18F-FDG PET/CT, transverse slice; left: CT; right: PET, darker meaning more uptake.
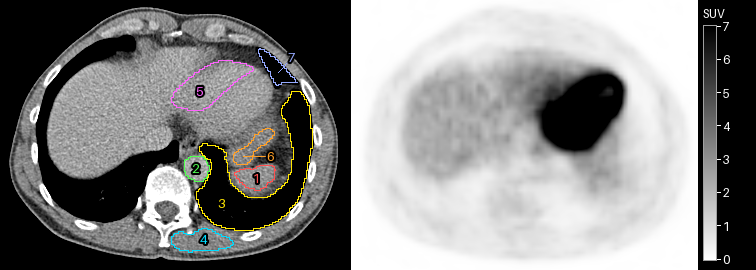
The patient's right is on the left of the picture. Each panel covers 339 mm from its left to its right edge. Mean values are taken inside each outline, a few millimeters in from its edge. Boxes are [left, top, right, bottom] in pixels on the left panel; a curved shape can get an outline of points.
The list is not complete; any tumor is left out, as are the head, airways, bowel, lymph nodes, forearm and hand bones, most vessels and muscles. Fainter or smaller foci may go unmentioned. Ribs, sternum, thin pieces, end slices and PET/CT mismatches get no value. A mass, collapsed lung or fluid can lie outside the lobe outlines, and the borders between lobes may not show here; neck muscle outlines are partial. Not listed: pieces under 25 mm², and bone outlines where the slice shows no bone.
Level of the lung bases and upper abdomen.
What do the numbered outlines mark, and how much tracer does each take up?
1: spleen, SUVmean 2.5
2: aorta, SUVmean 1.3
3: left lower lobe, SUVmean 0.7
4: left deep back muscles, SUVmean 0.7
5: right ventricle, SUVmean 4.8
6: stomach
7: left upper lobe
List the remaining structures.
Liver: [48, 48, 200, 176]; SUVmean 2.3
Right lower lobe: outline 84,49 107,51 110,55 74,71 53,97 44,137 52,164 73,179 96,179 130,157 163,151 171,142 178,145 177,158 154,165 147,172 137,202 126,215 112,221 81,218 57,204 48,192 39,164 36,123 45,91 65,65; SUVmean 0.7
Right middle lobe: [87, 36, 135, 53]
Myocardium: [201, 69, 274, 139]; above SUV 7, the top of the scale
Left ventricle: [241, 79, 266, 105]
Inferior vena cava: [136, 125, 172, 150]; SUVmean 2.2
Right deep back muscles: [104, 222, 158, 247]; SUVmean 0.7
Vertebrae (parts of two levels): [144, 166, 189, 221] and outline 144,217 155,219 164,225 171,222 184,222 187,225 186,227 173,228 167,234 167,245 161,245 162,236 159,229 144,221
Right ribs: [44, 66, 60, 85] and [30, 106, 40, 122] and [31, 143, 36, 162] and [41, 185, 53, 205] and [137, 199, 141, 207] and [76, 220, 96, 228]
Left ribs: [302, 80, 315, 104] and [313, 126, 321, 145] and [308, 163, 315, 181] and [287, 202, 301, 221] and [241, 231, 260, 239]